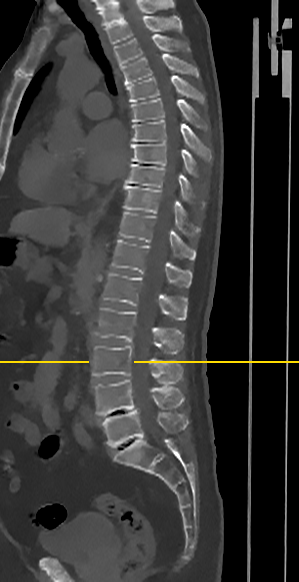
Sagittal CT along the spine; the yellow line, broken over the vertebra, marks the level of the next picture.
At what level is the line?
The slice is at L3.
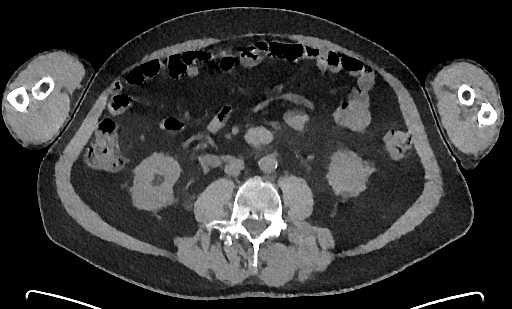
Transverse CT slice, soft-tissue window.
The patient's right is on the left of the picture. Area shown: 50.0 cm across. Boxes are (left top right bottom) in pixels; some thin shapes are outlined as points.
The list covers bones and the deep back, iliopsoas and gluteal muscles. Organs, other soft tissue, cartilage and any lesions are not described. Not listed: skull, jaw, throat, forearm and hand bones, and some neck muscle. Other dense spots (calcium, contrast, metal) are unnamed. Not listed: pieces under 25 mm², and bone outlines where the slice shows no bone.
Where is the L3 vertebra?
Outline 249,180 261,180 271,185 281,203 280,232 260,243 255,267 252,265 252,243 243,233 206,228 210,222 232,221 236,193.
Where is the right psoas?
At (195 180 233 220).
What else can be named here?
Left psoas: (280 177 311 220)
Left deep back muscles: (261 234 327 282)
Right deep back muscles: (181 235 248 280)